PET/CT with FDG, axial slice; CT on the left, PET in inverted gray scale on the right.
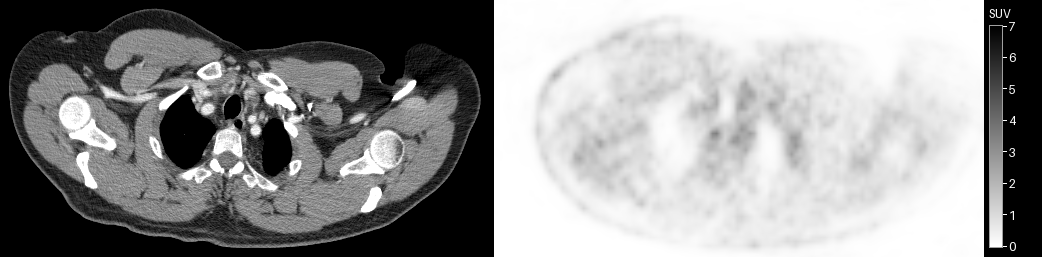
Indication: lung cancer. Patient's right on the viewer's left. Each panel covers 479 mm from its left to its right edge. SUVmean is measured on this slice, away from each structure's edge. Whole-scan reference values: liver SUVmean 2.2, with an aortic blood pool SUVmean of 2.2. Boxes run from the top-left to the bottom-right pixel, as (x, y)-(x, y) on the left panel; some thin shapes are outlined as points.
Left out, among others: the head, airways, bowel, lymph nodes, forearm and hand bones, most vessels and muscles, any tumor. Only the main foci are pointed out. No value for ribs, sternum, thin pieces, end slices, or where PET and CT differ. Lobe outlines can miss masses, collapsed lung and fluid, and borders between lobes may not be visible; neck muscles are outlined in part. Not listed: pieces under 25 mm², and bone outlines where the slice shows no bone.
Level of the thoracic inlet.
Anatomy and uptake:
Left upper lobe: (262, 119)-(292, 175); SUVmean about 0.2, well below the liver
Right upper lobe: (160, 96)-(215, 167); SUVmean about 0.3, well below the liver
Left thyroid lobe: (244, 88)-(258, 100)
Right thyroid lobe: (230, 80)-(235, 86)
Left deep back muscles: (228, 179)-(258, 204); SUVmean about 0.8
Right deep back muscles: (190, 176)-(219, 203); SUVmean about 0.7
Left clavicle: (260, 74)-(287, 92)
Right clavicle: (196, 63)-(220, 78); SUVmean about 1.2
Left humerus: (367, 130)-(403, 170); SUVmean about 0.9
Right humerus: (59, 95)-(93, 133); SUVmean about 0.9
Left scapula: (339, 149)-(384, 176) and (361, 187)-(382, 211); SUVmean about 1.3
Right scapula: outline (92, 120) (117, 142) (111, 149) (94, 148) (90, 151) (87, 165) (95, 187) (85, 183) (76, 162) (86, 145) (69, 134); SUVmean about 1.5
Vertebrae (parts of two levels): (213, 130)-(241, 156) and (211, 159)-(223, 172) and (233, 162)-(243, 170) and (196, 168)-(210, 181) and (244, 174)-(255, 186); SUVmean about 1.8
Right ribs: (159, 87)-(187, 107) and (150, 136)-(161, 156) and (180, 170)-(196, 180)
Left ribs: (284, 122)-(296, 135) and (291, 161)-(301, 173) and (253, 172)-(276, 190)